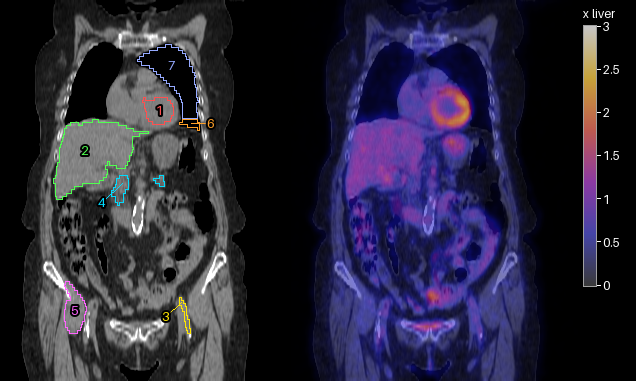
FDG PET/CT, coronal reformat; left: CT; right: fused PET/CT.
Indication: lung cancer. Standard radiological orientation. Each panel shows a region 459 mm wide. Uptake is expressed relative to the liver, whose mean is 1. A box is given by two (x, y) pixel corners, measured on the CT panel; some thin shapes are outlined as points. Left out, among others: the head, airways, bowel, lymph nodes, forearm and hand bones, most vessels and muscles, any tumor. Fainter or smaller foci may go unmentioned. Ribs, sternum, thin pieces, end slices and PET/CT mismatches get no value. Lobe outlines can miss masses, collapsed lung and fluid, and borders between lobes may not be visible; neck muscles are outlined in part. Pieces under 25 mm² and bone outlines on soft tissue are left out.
The plane lies in the middle of the trunk.
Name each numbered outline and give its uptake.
1: left ventricle, mean uptake 1.2 times the liver's
2: liver, mean uptake on this slice 1.0 times the whole liver's mean
3: left external iliac or femoral artery
4: pancreas, mean uptake 0.6 times the liver's
5: right iliopsoas, mean uptake 0.6 times the liver's
6: left lower lobe
7: left upper lobe, mean uptake 0.2 times the liver's
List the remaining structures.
Urinary bladder: (131, 322)-(144, 327)
Right lower lobe: (94, 112)-(105, 118) and (83, 116)-(91, 118) and (78, 119)-(81, 121)
Right middle lobe: (66, 78)-(112, 121); mean uptake 0.3 times the liver's
Right upper lobe: (76, 44)-(121, 77); mean uptake 0.2 times the liver's
Stomach: (152, 134)-(178, 168); mean uptake 1.0 times the liver's
Myocardium: outline (152, 87) (159, 87) (160, 91) (166, 91) (167, 94) (171, 94) (178, 103) (178, 118) (170, 127) (157, 127) (155, 130) (154, 127) (143, 127) (139, 121) (138, 103) (140, 100) (143, 103) (145, 118) (152, 125) (164, 125) (165, 122) (170, 122) (174, 115) (173, 103) (167, 96) (154, 96) (153, 99) (146, 99) (146, 94) (152, 90); mean uptake 1.4 times the liver's
Right atrium: (105, 78)-(130, 121); mean uptake 0.7 times the liver's
Right ventricle: (127, 100)-(139, 124)
Aorta: (132, 175)-(145, 233) and (132, 87)-(138, 96)
Right external iliac or femoral artery: (83, 300)-(93, 343)
Left femoral vein: (176, 306)-(184, 333)
Right femoral vein: (89, 309)-(96, 333)
Junction of the right ventricular outflow tract and the main pulmonary artery: (137, 69)-(154, 90); mean uptake 0.7 times the liver's
Left gluteus minimus: (216, 272)-(222, 277)
Right gluteus minimus: (50, 281)-(52, 286)
Left iliopsoas: (187, 262)-(211, 330); mean uptake 0.4 times the liver's
Left ilium: outline (217, 253) (224, 253) (225, 261) (220, 265) (220, 268) (217, 269) (214, 277) (206, 283) and (202, 287)-(204, 293); mean uptake 0.5 times the liver's
Left pubic bone: (139, 319)-(163, 339)
Right ilium: (44, 262)-(65, 289) and (67, 290)-(69, 299); mean uptake 0.5 times the liver's
Right pubic bone: (110, 319)-(137, 339); mean uptake 0.7 times the liver's
Sternum: (119, 31)-(152, 46)
Right ribs: (67, 84)-(70, 90) and (64, 97)-(68, 102) and (61, 109)-(66, 118) and (58, 131)-(61, 140)
Left ribs: (195, 72)-(199, 77) and (197, 84)-(200, 93) and (199, 97)-(203, 105) and (198, 112)-(203, 121) and (202, 131)-(205, 140) and (204, 150)-(207, 158)